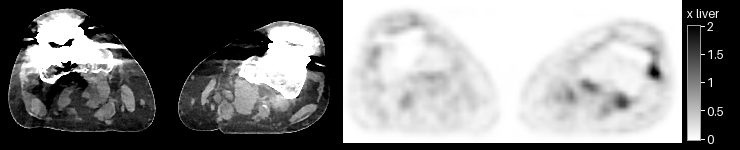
[18F]FDG PET/CT, axial slice; left: CT; right: PET, darker meaning more uptake.
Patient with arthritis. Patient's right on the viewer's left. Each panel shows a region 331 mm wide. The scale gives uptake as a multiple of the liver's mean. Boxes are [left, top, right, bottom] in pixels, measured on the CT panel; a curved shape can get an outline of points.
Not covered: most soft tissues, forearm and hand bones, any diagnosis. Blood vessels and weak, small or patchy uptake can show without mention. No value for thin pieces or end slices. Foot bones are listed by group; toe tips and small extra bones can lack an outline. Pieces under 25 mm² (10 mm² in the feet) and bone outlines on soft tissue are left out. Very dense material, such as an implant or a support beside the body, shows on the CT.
Level of the knees.
Structures:
Left femur: [233, 40, 315, 99]; mean uptake 0.1 times the liver's outside the focus
Right femur: [28, 21, 119, 82]; mean uptake 0.1 times the liver's
Left patella: [270, 24, 317, 45]; mean uptake 0.2 times the liver's
Right patella: [40, 15, 73, 31]; mean uptake 0.4 times the liver's
Focal uptake in the left knee region, next to the left femur, at [304, 60, 319, 80]: peak over 2 x liver, where the scale ends. A focus of increased uptake lies in the left knee region, next to the left femur, at [269, 93, 287, 108]; peak uptake 1.5 times the liver's mean. There is a focus of increased uptake in the left knee region, next to the left femur (peak uptake 1.3 times the liver's mean), at [238, 81, 254, 92]. There is a focus of increased uptake at the edge of the left femur (peak uptake 1.0 times the liver's mean), at [304, 47, 314, 55]. A blood vessel, other physiologic uptake, inflammation or a lesion can look like this.